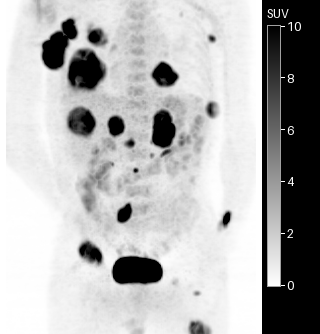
MIP of an FDG PET scan, seen from the front, from the shoulders to the upper thighs; darker means more uptake.
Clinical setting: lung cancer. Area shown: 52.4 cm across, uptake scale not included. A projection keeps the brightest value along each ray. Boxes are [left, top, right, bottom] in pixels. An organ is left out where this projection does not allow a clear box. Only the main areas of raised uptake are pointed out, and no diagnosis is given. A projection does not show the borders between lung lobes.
Left kidney [147, 112, 195, 179]: peak over SUV 10, where the scale ends. Right kidney [81, 123, 123, 188]: peak over SUV 10, where the scale ends.
An area of increased uptake lies at the level of the chest, 18 cm right of the midline, covering [40, 16, 79, 71]; peak over SUV 10, where the scale ends. Focal uptake in the chest, left of the midline, at [151, 61, 178, 87]: peak over SUV 10, where the scale ends. An area of increased uptake lies in the chest, right of the midline, covering [66, 48, 107, 92]; peak over SUV 10, where the scale ends. Focal uptake over the right deep back muscles, at [116, 202, 132, 224]: peak over SUV 10, where the scale ends. There is a focus of increased uptake in the chest, right of the midline (peak over SUV 10, where the scale ends), at [85, 23, 109, 48]. A focus of increased uptake lies over the right hip bone, at [77, 240, 103, 265]; peak over SUV 10, where the scale ends.
Further increased uptake at [95, 162, 110, 189] and [219, 210, 232, 228] (highest among them: peak over SUV 10, where the scale ends) lies outside the named organs, though on this projection it may overlap them. There is also increased uptake at [111, 255, 163, 285], [150, 108, 176, 149], [67, 107, 95, 137] and [82, 176, 95, 212] on this projection (highest among them: peak over SUV 10, where the scale ends).